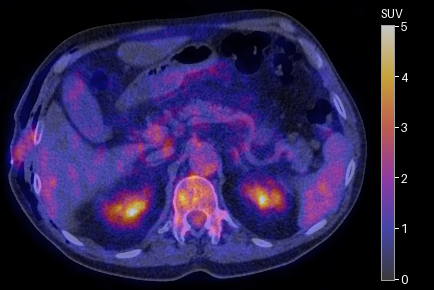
[18F]FDG PET/CT, axial view; fused image.
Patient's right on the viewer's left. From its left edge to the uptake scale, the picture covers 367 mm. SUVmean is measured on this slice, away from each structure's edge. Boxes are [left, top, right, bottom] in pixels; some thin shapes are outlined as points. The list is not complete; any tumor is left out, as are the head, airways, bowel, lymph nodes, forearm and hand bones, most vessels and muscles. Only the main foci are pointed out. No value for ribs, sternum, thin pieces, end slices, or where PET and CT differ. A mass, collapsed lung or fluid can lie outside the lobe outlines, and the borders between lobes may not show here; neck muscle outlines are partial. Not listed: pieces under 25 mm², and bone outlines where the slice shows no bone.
Abdomen.
Left adrenal gland at [233, 147, 245, 168]. Right adrenal gland: [146, 161, 162, 166]. The gallbladder is at [62, 78, 105, 140], SUVmean 1.2. The left kidney is at [248, 186, 281, 206], SUVmean 3.8. The right kidney is at [116, 194, 145, 216], SUVmean 3.9. Liver, [40, 103, 152, 228] and [117, 37, 185, 65], SUVmean 1.0. Pancreas, [179, 98, 250, 120] and [287, 134, 312, 171], SUVmean 1.1. The spleen is at [293, 134, 347, 226], SUVmean 1.8. Stomach, [125, 43, 216, 102] and [257, 127, 270, 140], SUVmean 0.8. The aorta is at [190, 146, 218, 174], SUVmean 2.0. Inferior vena cava: [146, 147, 173, 160]. Portal and splenic vein [143, 126, 167, 140] and [274, 143, 287, 151]: SUVmean 2.3. Left deep back muscles, [206, 234, 261, 260], SUVmean 0.9. Right deep back muscles, [142, 240, 193, 263], SUVmean 0.7. Vertebra [173, 175, 225, 243]: SUVmean 2.7. The right ribs are at [34, 123, 42, 143] and [34, 174, 39, 193] and [62, 231, 81, 243] and [116, 251, 139, 257]. Left ribs at [333, 94, 344, 116] and [345, 160, 353, 183] and [307, 220, 326, 233] and [253, 238, 272, 246].
Increased uptake in or close to the left kidney lies at [258, 193, 266, 205]; peak above SUV 5, the top of the scale. Increased uptake in or close to the right kidney lies at [127, 203, 141, 217]; peak above SUV 5, the top of the scale.